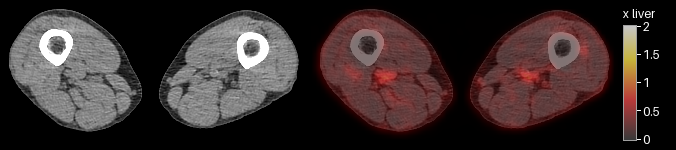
18F-FDG PET/CT, transverse slice; left: CT; right: fused PET/CT.
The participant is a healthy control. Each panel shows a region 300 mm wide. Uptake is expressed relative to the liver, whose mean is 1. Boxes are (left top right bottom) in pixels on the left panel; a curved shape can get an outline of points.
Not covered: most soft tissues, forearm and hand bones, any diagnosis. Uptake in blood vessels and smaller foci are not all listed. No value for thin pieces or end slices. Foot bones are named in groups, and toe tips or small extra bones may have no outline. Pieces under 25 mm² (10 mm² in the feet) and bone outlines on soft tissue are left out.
Thighs.
| Structure | Location | Uptake |
|---|---|---|
| left femur | (237 32 268 68) | mean uptake 0.1 times the liver's |
| right femur | (39 29 72 65) | mean uptake 0.1 times the liver's |